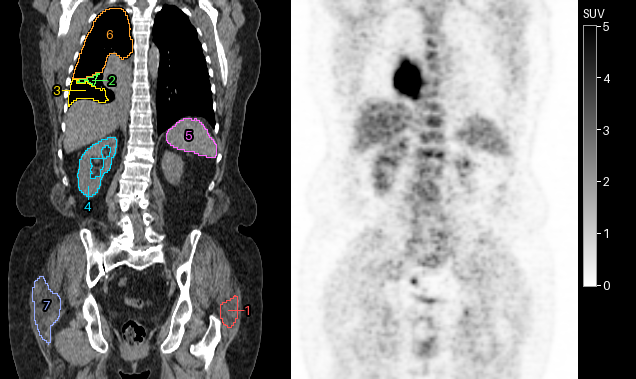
18F-FDG PET/CT, coronal reformat; left: CT; right: PET, darker meaning more uptake.
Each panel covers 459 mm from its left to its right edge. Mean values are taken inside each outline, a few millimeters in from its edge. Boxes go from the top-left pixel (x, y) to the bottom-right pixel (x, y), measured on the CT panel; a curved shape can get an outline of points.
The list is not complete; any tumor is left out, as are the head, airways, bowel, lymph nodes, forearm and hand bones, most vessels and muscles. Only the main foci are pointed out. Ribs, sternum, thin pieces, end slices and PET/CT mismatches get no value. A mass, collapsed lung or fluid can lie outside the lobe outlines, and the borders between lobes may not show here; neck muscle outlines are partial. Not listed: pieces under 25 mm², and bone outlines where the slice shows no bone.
The plane lies in the back part of the trunk.
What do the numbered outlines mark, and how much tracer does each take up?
1: left gluteus maximus, mean SUV 0.8
2: middle lobe of the right lung
3: lower lobe of the right lung, mean SUV 0.5, well below the liver
4: right kidney, mean SUV 2.1, below the liver
5: spleen, mean SUV 2.1, below the liver
6: upper lobe of the right lung, mean SUV 0.5, well below the liver
7: right gluteus maximus, mean SUV 0.6
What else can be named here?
Left kidney: (161, 152) to (182, 183); mean SUV 2.0, below the liver
Liver: (63, 99) to (118, 153); mean SUV 2.5
Lower lobe of the left lung: (153, 23) to (214, 132); mean SUV 0.5, well below the liver
Upper lobe of the left lung: (154, 6) to (196, 38); mean SUV 0.4, well below the liver
Aorta: (148, 45) to (158, 78); mean SUV 1.5, below the liver
Left gluteus medius: (192, 233) to (233, 307); mean SUV 0.8
Right gluteus medius: (49, 231) to (83, 292); mean SUV 0.8
Left psoas muscle: (152, 173) to (163, 205); mean SUV 1.0
Left iliacus muscle: (176, 244) to (186, 258)
Right psoas muscle: (106, 167) to (120, 219); mean SUV 1.0
Left iliac bone, acetabulum and ischium: outline (195, 229) (199, 229) (201, 235) (194, 250) (189, 272) (188, 292) (192, 306) (191, 314) (183, 325) (183, 333) (178, 346) (171, 352) (163, 354) (160, 350) (160, 345) (169, 333) (173, 311) (181, 294) (177, 280) (177, 270) (180, 266) (185, 265) (190, 258) (192, 252) (191, 235); mean SUV 1.2
Right pelvic bone: (79, 229) to (106, 352); mean SUV 1.2
Sacrum: (103, 242) to (162, 271); mean SUV 1.7
Left femur: (191, 315) to (219, 369); mean SUV 0.6
Left scapula: outline (199, 0) (207, 0) (216, 9) (215, 29) (226, 60) (225, 83) (222, 82) (213, 23) (205, 9) (200, 7); mean SUV 1.5
Right scapula: (59, 0) to (84, 37); mean SUV 0.9
Vertebrae (parts of 17 levels): (123, 0) to (135, 3) and (148, 0) to (156, 3) and (132, 4) to (153, 22) and (133, 23) to (149, 35) and (134, 34) to (148, 46) and (134, 47) to (147, 59) and (134, 60) to (146, 72) and (133, 73) to (147, 85) and (132, 86) to (149, 98) and (130, 99) to (150, 112) and (129, 113) to (150, 127) and (128, 129) to (152, 143) and (126, 146) to (152, 160) and (122, 161) to (150, 181) and (116, 180) to (147, 198) and (119, 199) to (136, 211) and (139, 199) to (147, 207) and (143, 214) to (152, 224) and (119, 218) to (129, 228) and (146, 227) to (162, 241) and (111, 229) to (132, 241); mean SUV 2.5
Right ribs: (126, 8) to (131, 12) and (89, 13) to (95, 22) and (81, 36) to (84, 40) and (74, 53) to (78, 59) and (68, 66) to (72, 72) and (65, 77) to (69, 83) and (65, 90) to (67, 97) and (64, 103) to (66, 112) and (62, 122) to (64, 130) and (58, 150) to (61, 158) and (63, 178) to (66, 185)
Left ribs: (154, 6) to (160, 10) and (182, 8) to (190, 16) and (196, 28) to (200, 35) and (202, 43) to (205, 50) and (206, 56) to (209, 63) and (208, 69) to (211, 76) and (211, 84) to (214, 93) and (213, 101) to (215, 110) and (215, 124) to (217, 132) and (217, 154) to (219, 162) and (208, 180) to (213, 188)
Increased uptake in the chest, right of the midline, next to the upper lobe of the right lung and the lower lobe of the right lung covers (102, 58) to (133, 98) (peak above the display maximum of SUV 5).